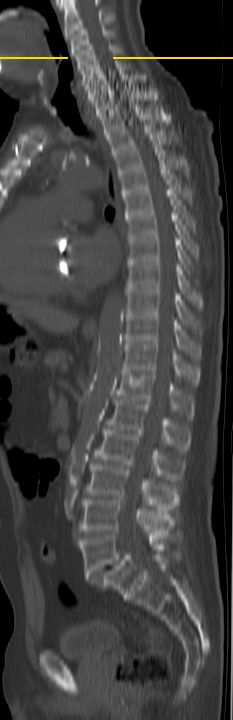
Sagittal CT along the spine; the yellow line, broken over the vertebra, marks the level of the next picture.
The line runs through the body of C4.
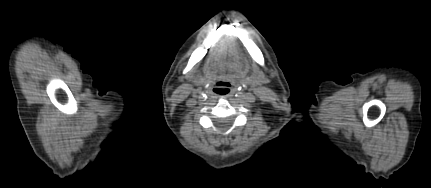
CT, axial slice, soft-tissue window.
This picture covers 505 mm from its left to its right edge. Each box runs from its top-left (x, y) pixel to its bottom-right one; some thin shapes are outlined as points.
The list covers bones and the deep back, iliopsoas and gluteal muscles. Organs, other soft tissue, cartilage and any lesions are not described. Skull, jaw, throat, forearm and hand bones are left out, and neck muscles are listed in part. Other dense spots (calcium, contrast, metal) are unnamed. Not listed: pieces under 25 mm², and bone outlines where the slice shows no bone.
Structures:
- C4 vertebra: (201, 99) to (246, 116) and (236, 117) to (245, 124)
- Part of C5: (200, 116) to (211, 127) and (227, 116) to (243, 132)
- Left humerus: (363, 98) to (385, 126)
- Right humerus: (46, 77) to (75, 113)